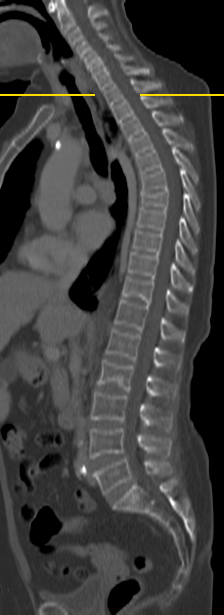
Sagittal CT along the spine; the yellow line, broken over the vertebra, marks the level of the next picture.
The slice is at T1.
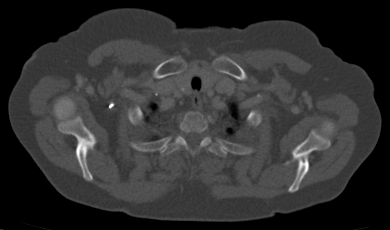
Axial CT, bone window.
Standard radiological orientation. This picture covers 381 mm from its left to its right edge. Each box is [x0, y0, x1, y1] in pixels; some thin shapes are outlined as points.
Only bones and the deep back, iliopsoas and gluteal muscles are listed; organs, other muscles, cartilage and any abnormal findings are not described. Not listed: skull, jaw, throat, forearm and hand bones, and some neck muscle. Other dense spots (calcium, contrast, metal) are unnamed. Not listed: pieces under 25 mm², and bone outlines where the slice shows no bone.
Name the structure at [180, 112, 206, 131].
T1.
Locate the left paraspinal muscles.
At [195, 154, 223, 179].
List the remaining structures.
Right clavicle: [150, 58, 183, 78]
Right paraspinal muscles: [158, 152, 186, 176]
Right rib 2: [131, 138, 170, 151]
Left humerus: [314, 119, 336, 140]
Left scapula: outline 312,130 328,139 330,145 308,155 308,172 298,188 290,191 297,164 294,161 288,166 284,164 292,159 291,148
Part of T2: [201, 137, 226, 156] and [161, 137, 185, 156]
Left clavicle: [216, 57, 248, 80]
Right scapula: [58, 117, 98, 179]
Right rib 1: [129, 107, 143, 123]
Left rib 2: [220, 141, 253, 154]
Right humerus: [52, 95, 79, 122]
Left rib 1: [247, 112, 260, 125]